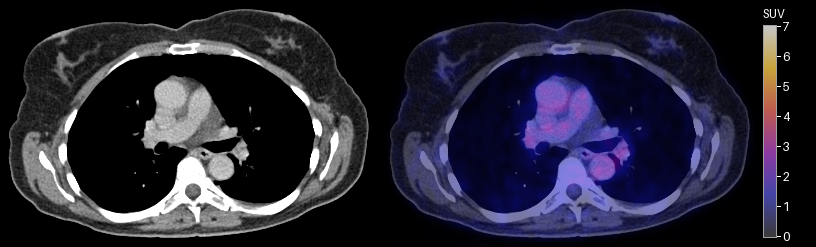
18F-FDG PET/CT, axial slice; left: CT; right: fused PET/CT.
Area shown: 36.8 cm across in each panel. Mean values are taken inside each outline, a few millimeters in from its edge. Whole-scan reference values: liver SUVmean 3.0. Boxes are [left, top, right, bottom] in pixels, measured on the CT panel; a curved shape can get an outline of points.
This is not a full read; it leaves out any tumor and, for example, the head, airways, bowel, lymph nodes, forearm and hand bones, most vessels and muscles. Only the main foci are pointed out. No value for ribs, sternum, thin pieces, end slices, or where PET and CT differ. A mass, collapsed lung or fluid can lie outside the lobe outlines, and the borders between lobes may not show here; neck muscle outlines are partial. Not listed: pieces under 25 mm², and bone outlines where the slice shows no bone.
Chest.
Anatomy and uptake:
Left lower lobe: [217, 153, 308, 203]; SUVmean about 0.7, well below the liver
Right lower lobe: [75, 147, 185, 212]; SUVmean about 0.7, well below the liver
Left upper lobe: [181, 54, 313, 160]; SUVmean about 0.5, well below the liver
Right upper lobe: [67, 56, 182, 175]; SUVmean about 0.5, well below the liver
Aorta: [154, 79, 187, 107] and [209, 154, 234, 180]; SUVmean about 2.0, below the liver
Pulmonary artery: outline 200,87 210,94 210,109 196,129 187,138 174,143 162,140 148,143 148,134 170,127 183,117 191,94 and [240, 148, 248, 157]; SUVmean about 2.0, below the liver
Left deep back muscles: [201, 205, 234, 223]; SUVmean about 0.9
Right deep back muscles: [160, 207, 193, 224]; SUVmean about 0.9
Left scapula: [321, 133, 338, 178]
Right scapula: [39, 152, 73, 200]
Sternum: [169, 44, 198, 53]
Vertebrae (parts of two levels): outline 189,158 196,159 202,167 205,189 222,199 227,209 197,200 201,187 189,183 183,188 188,201 180,201 167,212 161,212 161,208 180,192 178,164 and [189, 205, 199, 220]
Right ribs: [109, 53, 137, 72] and [64, 110, 76, 132] and [60, 145, 66, 163] and [67, 174, 80, 195] and outline 176,182 177,191 156,215 115,221 103,214 103,210 118,215 147,210 165,198
Left ribs: [232, 50, 259, 64] and [292, 87, 308, 104] and [312, 121, 320, 135] and [309, 150, 317, 173] and outline 209,180 221,193 244,208 267,207 282,201 294,191 297,194 287,206 273,214 258,214 233,209 208,187